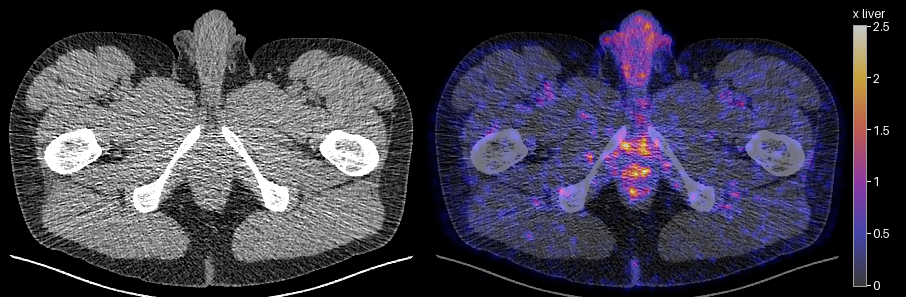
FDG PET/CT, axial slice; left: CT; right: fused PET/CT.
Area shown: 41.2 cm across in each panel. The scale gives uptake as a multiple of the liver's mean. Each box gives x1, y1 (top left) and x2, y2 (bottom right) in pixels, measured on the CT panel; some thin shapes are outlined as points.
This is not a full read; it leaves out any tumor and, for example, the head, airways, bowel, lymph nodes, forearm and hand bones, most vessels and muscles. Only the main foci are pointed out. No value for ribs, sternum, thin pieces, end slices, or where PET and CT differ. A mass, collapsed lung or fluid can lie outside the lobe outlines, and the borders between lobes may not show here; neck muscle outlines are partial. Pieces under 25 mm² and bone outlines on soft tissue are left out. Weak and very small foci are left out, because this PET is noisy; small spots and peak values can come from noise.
The slice passes through the pelvis.
Anatomy and uptake:
- Left gluteus maximus: x1=234 y1=183 x2=380 y2=261; mean uptake 0.2 times the liver's
- Right gluteus maximus: x1=45 y1=180 x2=186 y2=256; mean uptake 0.2 times the liver's
- Left iliopsoas: x1=314 y1=114 x2=330 y2=130
- Left inferior pubic (ischiopubic) ramus and ischium: outline 220,122 241,140 265,179 287,188 286,209 273,212 265,206 262,191 220,133; mean uptake 0.3 times the liver's
- Right inferior pubic (ischiopubic) ramus and ischium: outline 199,123 203,125 201,133 173,163 155,209 139,212 134,207 134,188 158,179 182,140; mean uptake 0.4 times the liver's
- Left femur: x1=319 y1=130 x2=379 y2=176; mean uptake 0.2 times the liver's
- Right femur: x1=44 y1=128 x2=101 y2=174; mean uptake 0.2 times the liver's